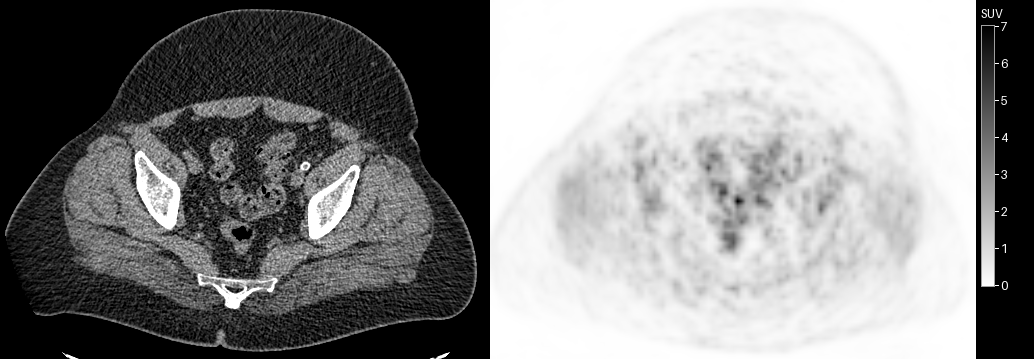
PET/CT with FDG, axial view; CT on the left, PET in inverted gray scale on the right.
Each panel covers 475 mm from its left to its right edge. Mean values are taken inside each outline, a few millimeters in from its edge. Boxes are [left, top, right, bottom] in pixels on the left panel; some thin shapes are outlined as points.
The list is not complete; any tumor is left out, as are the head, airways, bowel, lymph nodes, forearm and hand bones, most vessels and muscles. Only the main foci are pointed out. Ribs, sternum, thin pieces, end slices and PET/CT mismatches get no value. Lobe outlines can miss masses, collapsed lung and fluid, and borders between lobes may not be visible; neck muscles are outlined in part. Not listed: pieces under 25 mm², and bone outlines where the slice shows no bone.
Pelvic level.
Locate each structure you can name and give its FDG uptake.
Structures:
Left external iliac artery: [300, 161, 310, 170]
Right external iliac artery: [181, 150, 191, 158]
Left external iliac vein: [291, 168, 303, 186]
Right external iliac vein: [188, 158, 200, 172]
Left gluteus maximus: [271, 245, 419, 310]; SUVmean 0.9
Right gluteus maximus: [69, 219, 199, 306]; SUVmean 0.9
Left gluteus medius: [332, 170, 427, 250]; SUVmean 1.3
Right gluteus medius: [66, 153, 117, 224]; SUVmean 1.5
Left gluteus minimus: [340, 167, 379, 232]; SUVmean 0.9
Right gluteus minimus: [111, 150, 148, 218]; SUVmean 1.1
Left iliopsoas: [303, 142, 362, 193]; SUVmean 1.1
Right iliopsoas: [132, 130, 183, 181]; SUVmean 1.3
Left ilium: [308, 165, 359, 238]; SUVmean 1.8
Right ilium: [135, 151, 179, 229]; SUVmean 1.8
Sacrum: [197, 273, 276, 307]; SUVmean 1.1
There is increased uptake outside the named organs at [235, 235, 244, 245] and [267, 196, 273, 202] (brightest of these: peak SUV 4.6 in this picture).